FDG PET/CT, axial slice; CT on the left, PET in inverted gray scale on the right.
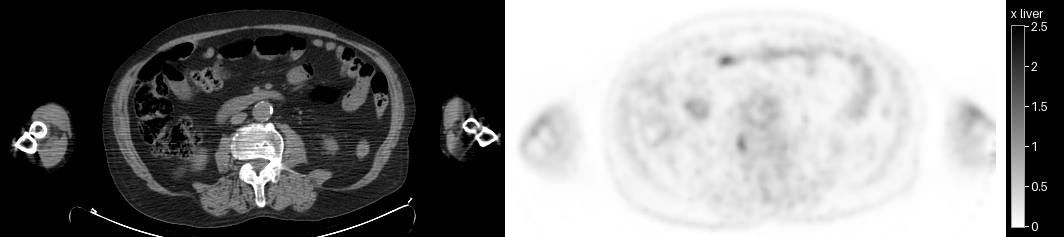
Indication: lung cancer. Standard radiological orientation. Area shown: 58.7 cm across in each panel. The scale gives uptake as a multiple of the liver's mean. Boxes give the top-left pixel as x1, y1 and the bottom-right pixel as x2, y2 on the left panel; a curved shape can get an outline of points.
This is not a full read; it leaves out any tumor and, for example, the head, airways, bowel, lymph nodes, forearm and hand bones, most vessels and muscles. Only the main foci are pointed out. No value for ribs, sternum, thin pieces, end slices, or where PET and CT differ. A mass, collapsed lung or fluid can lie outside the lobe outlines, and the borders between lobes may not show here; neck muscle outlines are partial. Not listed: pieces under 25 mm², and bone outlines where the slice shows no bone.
Abdomen.
[{"structure": "left kidney", "location": "x1=323 y1=138 x2=337 y2=152"}, {"structure": "right kidney", "location": "x1=192 y1=152 x2=207 y2=169"}, {"structure": "aorta", "location": "x1=251 y1=101 x2=272 y2=120", "uptake": "about 0.6 x liver"}, {"structure": "IVC", "location": "x1=231 y1=112 x2=247 y2=123"}, {"structure": "left paraspinal muscles", "location": "x1=267 y1=175 x2=313 y2=209", "uptake": "about 0.3 x liver"}, {"structure": "right paraspinal muscles", "location": "x1=203 y1=182 x2=252 y2=213", "uptake": "about 0.3 x liver"}, {"structure": "left psoas muscle", "location": "x1=282 y1=126 x2=304 y2=165", "uptake": "about 0.3 x liver"}, {"structure": "right psoas muscle", "location": "x1=215 y1=138 x2=230 y2=170", "uptake": "about 0.2 x liver"}, {"structure": "vertebrae (parts of two levels)", "location": "x1=245 y1=124 x2=287 y2=181 and x1=239 y1=164 x2=250 y2=178 and x1=244 y1=169 x2=271 y2=206"}]